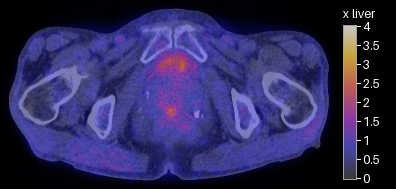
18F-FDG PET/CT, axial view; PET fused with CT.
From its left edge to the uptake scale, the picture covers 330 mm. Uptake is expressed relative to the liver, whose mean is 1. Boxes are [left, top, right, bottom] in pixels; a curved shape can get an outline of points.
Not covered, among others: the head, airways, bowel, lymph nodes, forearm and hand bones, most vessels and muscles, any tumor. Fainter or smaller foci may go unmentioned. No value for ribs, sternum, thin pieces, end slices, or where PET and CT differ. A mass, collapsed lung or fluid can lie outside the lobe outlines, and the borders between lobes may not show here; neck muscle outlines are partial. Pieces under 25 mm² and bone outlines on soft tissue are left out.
Pelvic level.
[{"structure": "urinary bladder", "location": "[147, 51, 200, 77]", "uptake": "peak uptake 2.6 times the liver's mean"}, {"structure": "left femoral artery", "location": "[249, 42, 254, 48]"}, {"structure": "left gluteus maximus", "location": "[196, 132, 312, 170]", "uptake": "mean uptake 0.7 times the liver's"}, {"structure": "right gluteus maximus", "location": "[25, 125, 144, 170]", "uptake": "mean uptake 0.8 times the liver's"}, {"structure": "left iliopsoas", "location": "[261, 46, 290, 70]", "uptake": "mean uptake 0.4 times the liver's"}, {"structure": "right iliopsoas", "location": "[59, 45, 89, 59]", "uptake": "mean uptake 0.6 times the liver's"}, {"structure": "left ischium", "location": "[231, 89, 258, 137]", "uptake": "mean uptake 0.8 times the liver's"}, {"structure": "left pubic bone", "location": "[174, 25, 206, 62]", "uptake": "mean uptake 0.8 times the liver's"}, {"structure": "right ischium", "location": "[88, 95, 113, 137]", "uptake": "mean uptake 0.8 times the liver's"}, {"structure": "right pubic bone", "location": "[141, 26, 170, 64]", "uptake": "mean uptake 0.9 times the liver's"}, {"structure": "left femur", "location": "[261, 71, 316, 128]", "uptake": "mean uptake 0.5 times the liver's"}, {"structure": "right femur", "location": "[19, 65, 88, 124]", "uptake": "mean uptake 0.5 times the liver's"}]
Increased uptake in or close to the urinary bladder lies at [160, 58, 185, 70]; peak uptake 2.7 times the liver's mean.
There is increased uptake outside the named organs at [168, 108, 174, 115] (peak uptake 2.6 times the liver's mean).